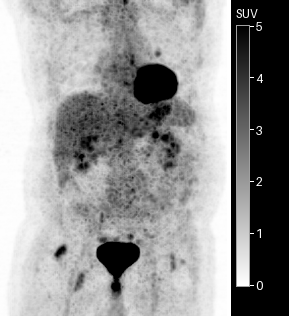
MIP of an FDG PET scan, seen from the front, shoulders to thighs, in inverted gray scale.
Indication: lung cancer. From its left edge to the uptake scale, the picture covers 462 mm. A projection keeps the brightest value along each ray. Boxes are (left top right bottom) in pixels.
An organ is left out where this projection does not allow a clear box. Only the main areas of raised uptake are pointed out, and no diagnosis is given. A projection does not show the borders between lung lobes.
| Structure | Location | Uptake |
|---|---|---|
| heart | (99 57 177 102) | peak above the display maximum of SUV 5 |
| liver | (51 92 159 172) | around SUV 3.2 as projected |
| stomach with its contents | (112 91 176 148) | peak above the display maximum of SUV 5 |
| left kidney | (143 125 185 174) | peak above the display maximum of SUV 5 |
| right kidney | (67 126 105 177) | peak above the display maximum of SUV 5 |
| bladder | (95 240 140 280) | peak above the display maximum of SUV 5 |
Focal uptake in the lower neck, near the midline, at (122 0 127 6): peak above the display maximum of SUV 5. A focus of increased uptake lies in the chest, left of the midline, at (128 51 135 67); peak above the display maximum of SUV 5.
Further areas of uptake project over the abdomen or pelvis at (110 278 121 294) and (54 246 66 258); brightest of these: peak above the display maximum of SUV 5.